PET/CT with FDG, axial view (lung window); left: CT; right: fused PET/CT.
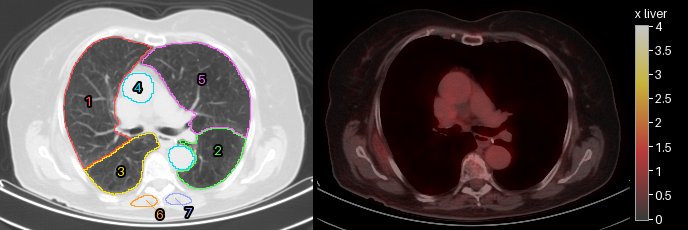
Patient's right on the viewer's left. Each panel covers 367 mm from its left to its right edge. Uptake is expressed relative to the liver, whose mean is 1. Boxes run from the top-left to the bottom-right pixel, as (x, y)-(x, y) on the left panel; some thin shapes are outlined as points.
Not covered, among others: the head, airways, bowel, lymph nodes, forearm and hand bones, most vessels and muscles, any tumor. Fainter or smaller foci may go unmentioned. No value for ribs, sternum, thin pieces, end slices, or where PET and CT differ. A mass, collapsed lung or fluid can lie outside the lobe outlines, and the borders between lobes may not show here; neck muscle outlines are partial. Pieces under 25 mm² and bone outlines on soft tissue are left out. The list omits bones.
Chest.
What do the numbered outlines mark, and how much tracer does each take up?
1: upper lobe of the right lung, about 0.2 x liver
2: lower lobe of the left lung, about 0.1 x liver
3: lower lobe of the right lung, about 0.2 x liver
4: aorta, about 0.8 x liver
5: upper lobe of the left lung, about 0.1 x liver
6: right paraspinal muscles
7: left paraspinal muscles
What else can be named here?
Pulmonary artery: (154, 90)-(182, 127) and (185, 132)-(193, 139); about 0.7 x liver